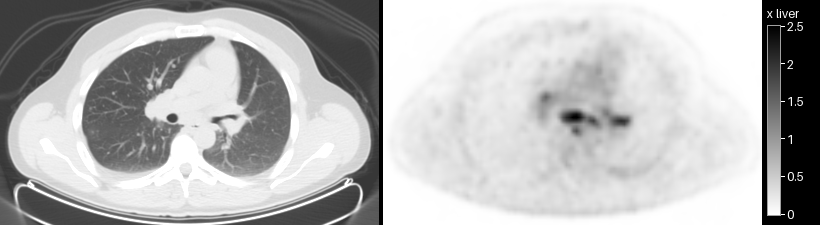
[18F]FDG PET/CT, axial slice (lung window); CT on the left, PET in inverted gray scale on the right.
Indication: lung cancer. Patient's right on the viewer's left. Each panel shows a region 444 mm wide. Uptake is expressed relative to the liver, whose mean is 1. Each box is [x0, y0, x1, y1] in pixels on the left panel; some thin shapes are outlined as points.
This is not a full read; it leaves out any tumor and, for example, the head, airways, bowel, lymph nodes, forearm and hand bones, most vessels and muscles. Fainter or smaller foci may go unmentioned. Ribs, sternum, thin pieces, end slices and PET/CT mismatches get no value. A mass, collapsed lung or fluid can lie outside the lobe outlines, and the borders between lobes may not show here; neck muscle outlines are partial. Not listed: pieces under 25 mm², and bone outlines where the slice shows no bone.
Thoracic level.
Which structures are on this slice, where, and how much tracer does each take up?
Left lower lobe, [202, 129, 283, 176], mean uptake 0.4 times the liver's. Right lower lobe, [84, 119, 182, 177], mean uptake 0.3 times the liver's. The left upper lobe is at [230, 40, 290, 145], mean uptake 0.3 times the liver's. Right upper lobe [82, 36, 214, 134]: mean uptake 0.2 times the liver's. Aorta [186, 65, 209, 90] and [195, 127, 214, 148]: mean uptake 0.7 times the liver's. Pulmonary artery, outline 215,51 223,53 233,65 233,77 224,98 186,112 167,108 174,100 204,91 211,85 212,65 209,58 and [229, 123, 238, 130], mean uptake 0.7 times the liver's. Left deep back muscles [190, 181, 222, 199]: mean uptake 0.3 times the liver's. The right deep back muscles are at [148, 181, 181, 201], mean uptake 0.3 times the liver's. The left scapula is at outline 326,143 332,145 332,149 326,156 310,159 294,175 273,187 271,186 275,180 286,178 296,172 306,160. Right scapula at outline 45,138 79,172 90,176 96,185 77,174 61,156 47,153 40,142. The sternum is at [175, 25, 203, 36]. Vertebrae (parts of two levels) at [172, 136, 197, 156] and outline 178,160 182,160 177,168 182,179 174,177 157,185 155,181 171,171 and outline 186,160 193,160 203,173 214,179 214,183 211,184 198,177 189,177 192,172 192,164 and [182, 182, 187, 196]. Right ribs at [123, 39, 143, 51] and [80, 71, 96, 95] and [73, 108, 80, 128] and [79, 145, 96, 174] and outline 170,158 171,167 149,183 135,187 120,185 123,182 137,180 153,173 164,166. Left ribs: [235, 35, 256, 47] and [281, 71, 296, 101] and [291, 117, 298, 139] and [272, 152, 291, 177] and outline 199,157 214,169 244,183 234,185 216,178 199,165.
Focal uptake in the chest, near the midline, next to the pulmonary artery, at [178, 112, 214, 124]: peak above 2.5 times the liver's mean, the top of the scale. There is a focus of increased uptake in the chest, left of the midline, next to the left upper lobe and the pulmonary artery (peak uptake 2.0 times the liver's mean), at [228, 117, 245, 125].